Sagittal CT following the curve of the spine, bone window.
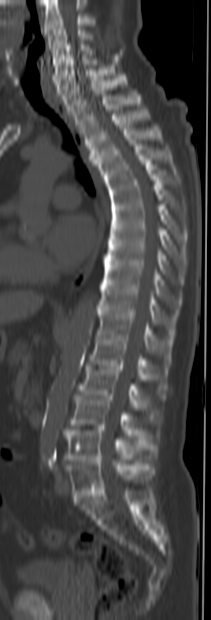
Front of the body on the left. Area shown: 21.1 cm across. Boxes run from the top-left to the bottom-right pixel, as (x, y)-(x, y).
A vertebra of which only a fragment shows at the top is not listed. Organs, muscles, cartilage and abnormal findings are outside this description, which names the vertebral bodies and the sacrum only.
The vertebral bodies shown are:
C2: (45, 0)-(62, 34) (cut by the top edge)
C3: (48, 30)-(66, 49)
C4: (52, 45)-(69, 59)
C5: (55, 60)-(73, 74)
C6: (56, 75)-(75, 90)
C7: (64, 90)-(80, 106)
T1: (74, 105)-(92, 124)
T2: (82, 120)-(99, 140)
T3: (90, 135)-(111, 159)
T4: (99, 154)-(125, 174)
T5: (105, 170)-(135, 189)
T6: (110, 189)-(140, 206)
T7: (112, 205)-(144, 224)
T8: (111, 225)-(144, 244)
T9: (107, 245)-(143, 264)
T10: (104, 265)-(140, 289)
T11: (100, 290)-(135, 310)
T12: (100, 315)-(129, 339)
L1: (92, 340)-(125, 366)
L2: (84, 369)-(117, 394)
L3: (73, 400)-(109, 424)
L4: (66, 430)-(100, 459)
L5: (70, 463)-(102, 489)
Sacrum and coccyx: (75, 485)-(166, 609)